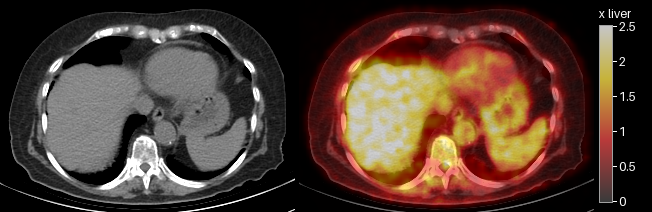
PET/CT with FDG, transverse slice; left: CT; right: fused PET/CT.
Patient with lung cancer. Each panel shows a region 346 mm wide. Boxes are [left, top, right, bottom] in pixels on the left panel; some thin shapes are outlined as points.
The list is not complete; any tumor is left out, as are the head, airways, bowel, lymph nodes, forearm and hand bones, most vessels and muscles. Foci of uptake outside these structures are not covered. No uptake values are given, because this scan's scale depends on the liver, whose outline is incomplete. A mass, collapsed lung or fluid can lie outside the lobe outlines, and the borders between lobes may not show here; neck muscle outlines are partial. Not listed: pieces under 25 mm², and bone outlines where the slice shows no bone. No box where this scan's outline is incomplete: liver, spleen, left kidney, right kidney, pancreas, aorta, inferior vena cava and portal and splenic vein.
Lower chest and upper abdomen.
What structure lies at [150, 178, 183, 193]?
Left paraspinal muscles.
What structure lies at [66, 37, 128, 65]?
Middle lobe of the right lung.
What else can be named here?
Lower lobe of the left lung: outline 167,157 171,157 177,164 194,173 214,173 223,170 208,178 184,178 168,167
Sternum: [152, 36, 159, 42]
Upper lobe of the left lung: [203, 33, 226, 53] and [245, 70, 249, 77]
Stomach with its contents: [195, 91, 229, 135] and [181, 119, 190, 136] and [188, 101, 196, 107]
Lower lobe of the right lung: outline 133,115 142,115 144,120 130,133 119,173 103,183 85,182 72,176 71,173 96,176 111,168 119,160 124,147 125,127
Right ventricle: [144, 47, 203, 94]
Right paraspinal muscles: [115, 178, 142, 192]
Right ribs: [49, 59, 61, 72] and [43, 83, 47, 96] and [42, 114, 46, 132] and [47, 152, 67, 177] and outline 128,160 130,161 130,168 125,178 109,188 100,188 119,176
Left ventricle: [202, 67, 209, 76]
Heart muscle: [174, 55, 218, 104]
Left ribs: [216, 32, 227, 44] and [244, 61, 254, 72] and [253, 88, 258, 101] and [251, 115, 255, 130] and [226, 153, 245, 174] and outline 160,160 178,178 188,182 204,184 199,187 194,187 174,181 162,170 159,164
Vertebrae (parts of two levels): [127, 137, 164, 180] and [143, 176, 149, 187]